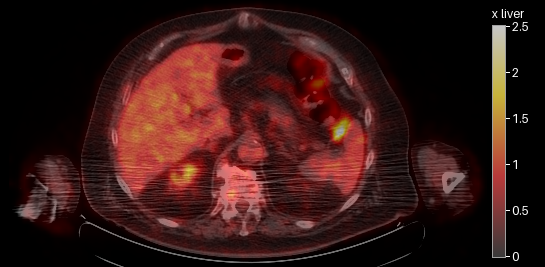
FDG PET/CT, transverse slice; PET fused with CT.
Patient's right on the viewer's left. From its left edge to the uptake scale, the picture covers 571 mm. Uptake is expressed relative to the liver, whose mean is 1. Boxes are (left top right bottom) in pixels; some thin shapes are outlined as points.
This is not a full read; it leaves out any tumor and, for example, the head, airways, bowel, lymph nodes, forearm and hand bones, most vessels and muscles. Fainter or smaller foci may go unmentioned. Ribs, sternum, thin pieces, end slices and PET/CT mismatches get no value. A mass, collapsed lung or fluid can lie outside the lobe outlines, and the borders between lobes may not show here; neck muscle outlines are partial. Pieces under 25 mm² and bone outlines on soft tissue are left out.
The slice passes through the abdomen.
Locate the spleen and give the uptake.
At (299 120 363 194); mean uptake 0.8 times the liver's.
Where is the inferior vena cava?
At (208 130 228 139).
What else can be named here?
Right humerus: (52 199 56 213)
Portal and splenic vein: (192 108 200 123)
Right adrenal gland: (200 140 216 151)
Right deep back muscles: (193 219 238 236); mean uptake 0.3 times the liver's
Liver: (118 43 231 192); mean uptake on this slice 1.0 times the whole liver's mean
Right ribs: (123 87 129 103) and (112 129 116 144) and (116 176 131 197) and (213 200 222 212) and (157 218 177 226)
Aorta: (237 138 262 161); mean uptake 0.8 times the liver's
Left humerus: (442 171 463 192); mean uptake 0.2 times the liver's
Stomach: (265 94 298 138) and (219 44 250 66); mean uptake 0.6 times the liver's
Left deep back muscles: (249 218 290 235); mean uptake 0.2 times the liver's
Left adrenal gland: (278 143 291 159)
Vertebrae (parts of two levels): (221 167 260 220) and (240 222 247 235); mean uptake 0.8 times the liver's
Right kidney: (170 165 196 185)
Pancreas: (249 102 253 106)
Left ribs: (345 73 351 84) and (365 109 370 124) and (366 151 373 167) and (341 194 358 210) and (295 221 314 227)
Further areas of uptake in the abdomen or pelvis: (335 125 344 136); peak above 2.5 times the liver's mean, the top of the scale.